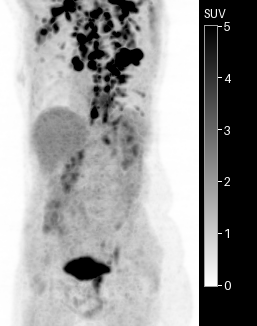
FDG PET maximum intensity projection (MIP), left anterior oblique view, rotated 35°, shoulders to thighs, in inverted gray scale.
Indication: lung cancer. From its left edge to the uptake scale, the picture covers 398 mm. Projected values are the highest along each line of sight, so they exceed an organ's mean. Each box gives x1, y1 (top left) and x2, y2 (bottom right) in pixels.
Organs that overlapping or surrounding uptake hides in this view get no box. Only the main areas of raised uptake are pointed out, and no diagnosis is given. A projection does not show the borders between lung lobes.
From top to bottom:
- Liver: x1=30 y1=106 x2=98 y2=176; projected value about SUV 2.1
- Left kidney: x1=101 y1=113 x2=143 y2=170; peak over SUV 5, where the scale ends
- Right kidney: x1=53 y1=147 x2=87 y2=204; peak SUV 4.1 in this picture
- Urinary bladder: x1=61 y1=254 x2=113 y2=281; peak over SUV 5, where the scale ends
An area of increased uptake lies in the left lung field, in or next to the left upper lobe, covering x1=103 y1=47 x2=144 y2=77; peak over SUV 5, where the scale ends. Increased uptake at the levels from the lower neck down to the chest, near the midline covers x1=70 y1=0 x2=110 y2=72 (peak over SUV 5, where the scale ends). Increased uptake in the chest, near the midline covers x1=89 y1=85 x2=101 y2=123 (peak over SUV 5, where the scale ends). An area of increased uptake lies at the levels from the lower neck down to the chest, right of the midline, covering x1=35 y1=0 x2=82 y2=45; peak over SUV 5, where the scale ends. An area of increased uptake lies in the lower neck, left of the midline, covering x1=106 y1=0 x2=143 y2=23; peak over SUV 5, where the scale ends. An area of increased uptake lies over the left lower lobe, covering x1=103 y1=72 x2=131 y2=93; peak over SUV 5, where the scale ends.
Further areas of uptake project over the abdomen or pelvis at x1=93 y1=275 x2=102 y2=287; peak over SUV 5, where the scale ends.